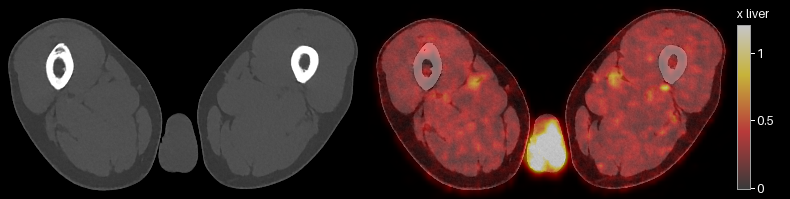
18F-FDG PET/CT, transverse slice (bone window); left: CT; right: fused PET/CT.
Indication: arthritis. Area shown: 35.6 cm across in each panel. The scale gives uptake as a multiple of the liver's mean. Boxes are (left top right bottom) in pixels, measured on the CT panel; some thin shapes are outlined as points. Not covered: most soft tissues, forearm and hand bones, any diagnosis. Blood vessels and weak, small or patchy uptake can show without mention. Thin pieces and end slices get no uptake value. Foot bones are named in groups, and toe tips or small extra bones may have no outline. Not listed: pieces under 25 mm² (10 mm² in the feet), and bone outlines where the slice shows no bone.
The slice passes through the thighs.
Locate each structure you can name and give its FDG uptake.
Left femur (291 44 319 83): about 0.2 x liver. Right femur (45 41 73 89): about 0.2 x liver.
A focus of increased uptake lies between the thighs, at (159 121 198 171); peak above the display maximum of 1.2 x liver.